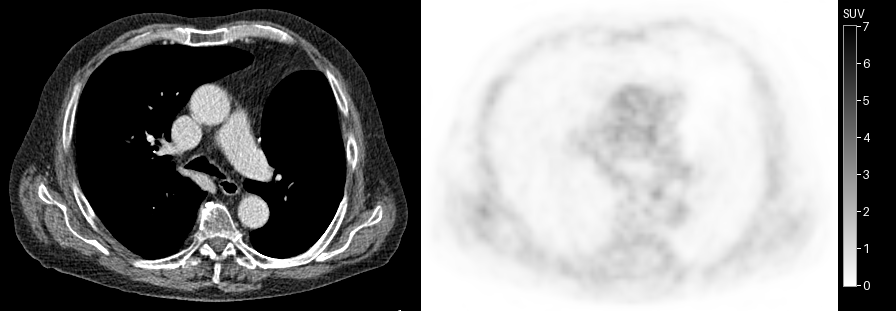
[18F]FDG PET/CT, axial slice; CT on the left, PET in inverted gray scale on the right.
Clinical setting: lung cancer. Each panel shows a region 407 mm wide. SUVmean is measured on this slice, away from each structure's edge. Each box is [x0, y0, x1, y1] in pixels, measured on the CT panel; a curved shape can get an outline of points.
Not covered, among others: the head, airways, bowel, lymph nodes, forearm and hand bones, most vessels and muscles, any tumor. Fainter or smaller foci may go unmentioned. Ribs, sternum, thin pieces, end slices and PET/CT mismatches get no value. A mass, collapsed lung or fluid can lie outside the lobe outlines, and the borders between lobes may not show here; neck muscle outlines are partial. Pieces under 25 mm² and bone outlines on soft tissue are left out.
Chest.
Anatomy and uptake:
- Lower lobe of the left lung: [251, 205, 336, 257] and [245, 181, 259, 194]; mean SUV 0.3
- Lower lobe of the right lung: [80, 170, 205, 257]; mean SUV 0.3
- Upper lobe of the left lung: [254, 70, 345, 231]; mean SUV 0.2
- Upper lobe of the right lung: [77, 45, 251, 175]; mean SUV 0.3
- Aorta: [191, 84, 230, 124] and [237, 193, 268, 228]; mean SUV 1.6
- Pulmonary artery: [217, 110, 268, 178]; mean SUV 1.4
- Left paraspinal muscles: [223, 262, 257, 281]; mean SUV 1.0
- Right paraspinal muscles: [175, 261, 211, 280]; mean SUV 1.1
- Left scapula: outline 377,207 381,209 381,217 377,222 357,230 342,251 322,260 317,259 322,252 341,248 347,242 350,233 364,224
- Right scapula: outline 41,184 53,200 65,207 67,221 70,227 81,237 98,242 107,252 102,251 71,231 66,223 62,209 54,203 44,201 39,196 38,190
- Sternum: [183, 28, 229, 44]
- Vertebrae (parts of two levels): [198, 202, 236, 238] and [200, 244, 214, 255] and [223, 244, 234, 255] and [237, 258, 254, 268] and [186, 259, 196, 266] and [212, 262, 220, 281]; mean SUV 1.0
- Right ribs: [63, 85, 77, 149] and outline 74,187 90,205 96,229 81,211 75,197 and outline 197,237 197,248 180,265 173,268 135,265 138,261 156,261 174,256 187,249
- Left ribs: [328, 72, 347, 115] and [348, 138, 356, 169] and outline 343,198 345,209 339,226 327,245 305,263 265,268 257,265 236,245 240,237 245,245 268,258 288,259 302,255 325,234